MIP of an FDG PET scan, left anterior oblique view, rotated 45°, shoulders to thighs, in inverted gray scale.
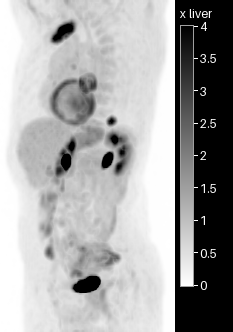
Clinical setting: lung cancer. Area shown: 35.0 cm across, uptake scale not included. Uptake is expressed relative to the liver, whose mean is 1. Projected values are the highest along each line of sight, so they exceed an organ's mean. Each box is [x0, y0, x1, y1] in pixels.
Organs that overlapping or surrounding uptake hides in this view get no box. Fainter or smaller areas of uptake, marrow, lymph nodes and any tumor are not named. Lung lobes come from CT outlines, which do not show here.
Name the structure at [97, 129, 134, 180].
Left kidney, peak above 4 times the liver's mean, the top of the scale.
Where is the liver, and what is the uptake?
At [14, 116, 76, 192]; projected value about 1.1 x the liver's mean.
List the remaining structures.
Right kidney: [51, 129, 81, 180]; peak above 4 times the liver's mean, the top of the scale
Urinary bladder: [68, 269, 102, 295]; peak above 4 times the liver's mean, the top of the scale
Heart: [36, 69, 97, 127]; peak uptake 3.2 times the liver's mean
An area of increased uptake lies in the chest, right of the midline, covering [49, 19, 77, 44]; peak above 4 times the liver's mean, the top of the scale. A focus of increased uptake lies in the left lung field, in or next to the left lower lobe, at [106, 115, 116, 126]; peak above 4 times the liver's mean, the top of the scale. A focus of increased uptake lies in the right lung field, in or next to the right lower lobe, at [78, 72, 97, 93]; peak uptake 3.3 times the liver's mean.
Further areas of uptake project over the abdomen or pelvis at [104, 249, 120, 265] and [45, 246, 53, 257]; brightest of these: peak uptake 2.7 times the liver's mean.